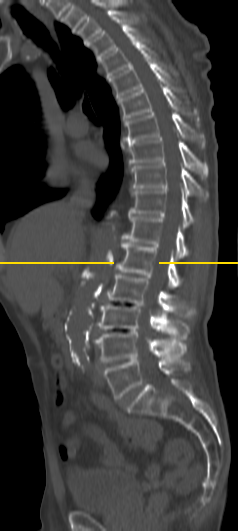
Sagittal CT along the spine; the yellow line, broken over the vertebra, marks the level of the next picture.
The line crosses the L1 vertebral body.
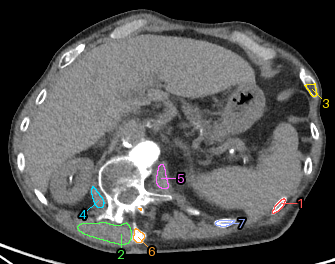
Axial CT, soft-tissue window.
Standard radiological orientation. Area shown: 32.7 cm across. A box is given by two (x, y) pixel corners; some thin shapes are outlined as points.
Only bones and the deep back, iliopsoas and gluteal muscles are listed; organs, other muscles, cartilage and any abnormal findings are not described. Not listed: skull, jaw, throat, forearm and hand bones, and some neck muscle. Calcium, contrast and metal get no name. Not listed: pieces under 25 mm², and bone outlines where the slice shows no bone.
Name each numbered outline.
1: left rib
2: right deep back muscles
3: left rib
4: right psoas
5: left psoas
6: T12 vertebra
7: left rib
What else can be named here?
L1 vertebra: (98, 145)-(169, 221)
Left deep back muscles: (144, 205)-(207, 239)
Right ribs: (59, 58)-(72, 66) and (36, 90)-(45, 103) and (21, 118)-(28, 130) and (18, 153)-(23, 170) and (35, 190)-(45, 203)
Left ribs: (311, 124)-(318, 138) and (304, 159)-(311, 173) and (189, 209)-(198, 214)